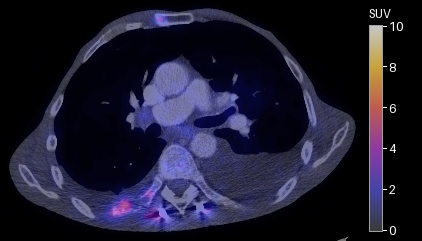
FDG PET/CT, transverse slice; PET fused with CT.
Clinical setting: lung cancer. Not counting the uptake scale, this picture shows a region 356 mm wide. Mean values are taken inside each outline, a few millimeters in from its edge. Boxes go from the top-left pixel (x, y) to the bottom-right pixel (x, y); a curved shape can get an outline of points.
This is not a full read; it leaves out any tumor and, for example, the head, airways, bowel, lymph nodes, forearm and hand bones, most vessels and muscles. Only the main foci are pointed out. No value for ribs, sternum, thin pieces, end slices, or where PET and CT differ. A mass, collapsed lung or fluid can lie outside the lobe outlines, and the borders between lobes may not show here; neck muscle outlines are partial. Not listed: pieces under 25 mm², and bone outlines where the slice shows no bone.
The slice passes through the chest.
| Structure | Location | Uptake |
|---|---|---|
| lower lobe of the left lung | (247, 117) to (307, 153) | mean SUV 0.3 |
| lower lobe of the right lung | (59, 132) to (158, 190) | mean SUV 0.3 |
| upper lobe of the left lung | (174, 22) to (306, 119) | mean SUV 0.3 |
| upper lobe of the right lung | (54, 28) to (179, 159) | mean SUV 0.3 |
| aorta | (154, 62) to (187, 94) and (191, 132) to (216, 158) | mean SUV 1.1 |
| pulmonary artery | (150, 79) to (212, 124) and (233, 115) to (246, 127) | mean SUV 1.1 |
| left paraspinal muscles | (190, 211) to (225, 221) | - |
| right paraspinal muscles | (132, 212) to (161, 228) | - |
| left scapula | outline (346, 123) (348, 125) (347, 131) (341, 142) (322, 162) (314, 166) (314, 163) (329, 150) (334, 135) | - |
| right scapula | outline (20, 165) (25, 166) (30, 171) (43, 189) (53, 192) (56, 197) (50, 197) (36, 187) (29, 185) (20, 173) | - |
| sternum | (155, 13) to (192, 25) | - |
| vertebrae (parts of two levels) | (160, 145) to (198, 179) and (185, 185) to (195, 193) and (162, 186) to (172, 193) and (162, 191) to (198, 213) | - |
| right ribs | (83, 35) to (107, 61) and (51, 95) to (62, 116) and (46, 135) to (56, 148) and (53, 166) to (61, 187) and (139, 175) to (161, 198) and (73, 197) to (93, 218) | - |
| left ribs | (285, 57) to (301, 82) and (303, 92) to (315, 117) and (302, 142) to (312, 164) and (274, 179) to (295, 202) and outline (200, 179) (203, 179) (210, 189) (240, 204) (241, 207) (226, 205) (213, 200) (198, 186) | - |
A focus of increased uptake lies in the chest, right of the midline, at (109, 197) to (132, 217); SUV up to 4.8 here. A focus of increased uptake lies in the chest, right of the midline, next to the right paraspinal muscles, at (143, 207) to (162, 222); SUV up to 3.6 here.